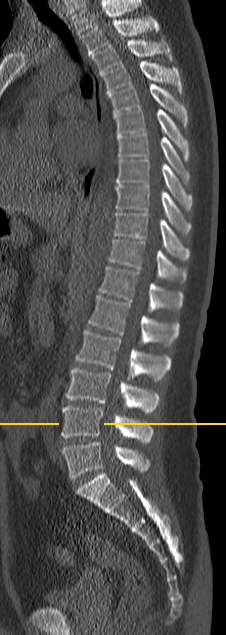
Sagittal CT along the spine; the yellow line, broken over the vertebra, marks the level of the next picture.
The line runs through the body of L4.
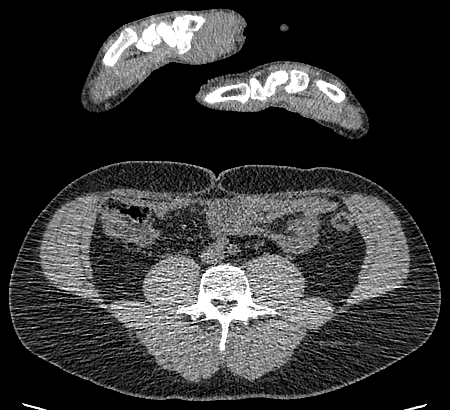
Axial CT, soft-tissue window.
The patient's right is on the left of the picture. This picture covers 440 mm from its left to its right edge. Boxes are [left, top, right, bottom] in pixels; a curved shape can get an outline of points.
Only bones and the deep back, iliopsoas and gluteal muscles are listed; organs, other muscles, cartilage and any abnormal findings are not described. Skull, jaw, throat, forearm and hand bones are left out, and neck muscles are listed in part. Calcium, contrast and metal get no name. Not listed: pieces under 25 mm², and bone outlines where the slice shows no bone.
| Structure | Location |
|---|---|
| L4 vertebra | outline 226,265 243,272 249,298 255,305 266,306 276,313 257,314 247,319 246,324 236,316 230,319 221,348 223,325 219,319 206,318 203,311 197,318 192,318 191,313 178,311 197,304 201,279 207,269 |
| left deep back muscles | [230, 317, 299, 376] |
| right deep back muscles | [141, 319, 219, 378] |
| left psoas | [249, 255, 300, 305] |
| right psoas | [146, 257, 197, 305] |